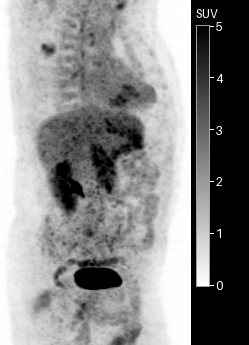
FDG PET of the trunk, maximum intensity projection, seen from 60° right of the front (right anterior oblique), shoulders to thighs, in inverted gray scale.
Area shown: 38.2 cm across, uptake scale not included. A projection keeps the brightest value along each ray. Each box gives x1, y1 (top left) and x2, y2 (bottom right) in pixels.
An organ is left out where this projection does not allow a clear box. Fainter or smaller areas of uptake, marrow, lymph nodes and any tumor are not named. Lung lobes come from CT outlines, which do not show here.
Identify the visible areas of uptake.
| Structure | Location | Uptake |
|---|---|---|
| heart | x1=81 y1=65 x2=158 y2=113 | SUV up to 4.7 here |
| liver | x1=35 y1=102 x2=154 y2=195 | around SUV 3.2 as projected |
| left kidney | x1=84 y1=146 x2=121 y2=197 | peak above the display maximum of SUV 5 |
| right kidney | x1=46 y1=157 x2=84 y2=219 | peak above the display maximum of SUV 5 |
| bladder | x1=73 y1=260 x2=123 y2=291 | peak above the display maximum of SUV 5 |
Focal uptake over the liver, at x1=109 y1=140 x2=132 y2=157: peak above the display maximum of SUV 5. Focal uptake in the left arm or shoulder, at x1=115 y1=2 x2=124 y2=9: SUV up to 4.3 here. There is a focus of increased uptake in the right lung field, in or next to the upper lobe of the right lung (SUV up to 4.2 here), at x1=41 y1=44 x2=54 y2=53.
Further areas of uptake project over the abdomen or pelvis at x1=96 y1=260 x2=108 y2=266, x1=86 y1=229 x2=93 y2=236 and x1=86 y1=259 x2=94 y2=266; brightest of these: peak above the display maximum of SUV 5.